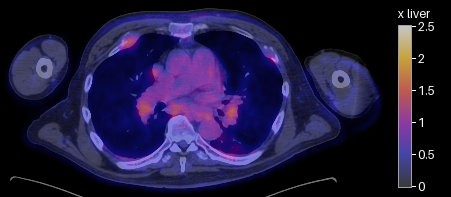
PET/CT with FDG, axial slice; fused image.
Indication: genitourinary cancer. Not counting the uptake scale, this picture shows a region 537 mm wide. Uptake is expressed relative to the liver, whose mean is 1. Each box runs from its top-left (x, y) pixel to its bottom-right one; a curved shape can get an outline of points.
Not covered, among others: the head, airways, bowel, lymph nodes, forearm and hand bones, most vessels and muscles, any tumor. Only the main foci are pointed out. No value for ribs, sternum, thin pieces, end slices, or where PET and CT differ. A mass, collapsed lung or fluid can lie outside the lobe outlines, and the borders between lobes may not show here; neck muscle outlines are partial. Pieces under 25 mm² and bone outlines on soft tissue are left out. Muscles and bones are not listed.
Thoracic level.
The lower lobe of the left lung is at (210, 113) to (271, 154), about 0.5 x liver. The lower lobe of the right lung is at (90, 106) to (169, 157), about 0.4 x liver. Middle lobe of the right lung at (103, 98) to (135, 109). The upper lobe of the left lung is at (194, 33) to (280, 122), about 0.3 x liver. The upper lobe of the right lung is at (89, 35) to (176, 109), about 0.3 x liver. Aorta (166, 49) to (190, 74) and (198, 117) to (220, 139): about 0.9 x liver. The pulmonary artery is at outline (201, 47) (209, 50) (213, 56) (212, 77) (174, 97) (150, 101) (150, 97) (169, 82) (188, 72) (193, 64) (194, 52), about 0.9 x liver.
There is a focus of increased uptake in the chest, left of the midline (up to 1.5 x liver), at (229, 108) to (234, 117). A focus of increased uptake lies in the chest, right of the midline, next to the lower lobe of the right lung, at (140, 105) to (148, 112); up to 1.4 x liver.